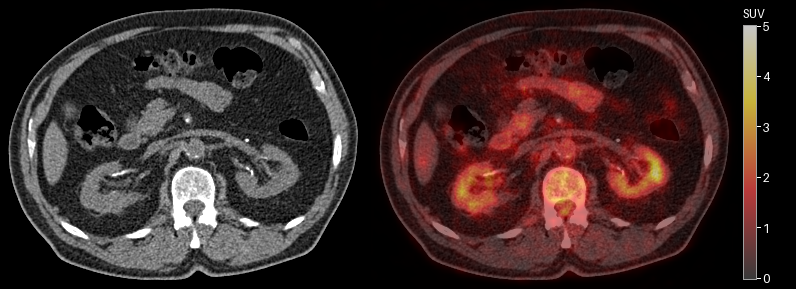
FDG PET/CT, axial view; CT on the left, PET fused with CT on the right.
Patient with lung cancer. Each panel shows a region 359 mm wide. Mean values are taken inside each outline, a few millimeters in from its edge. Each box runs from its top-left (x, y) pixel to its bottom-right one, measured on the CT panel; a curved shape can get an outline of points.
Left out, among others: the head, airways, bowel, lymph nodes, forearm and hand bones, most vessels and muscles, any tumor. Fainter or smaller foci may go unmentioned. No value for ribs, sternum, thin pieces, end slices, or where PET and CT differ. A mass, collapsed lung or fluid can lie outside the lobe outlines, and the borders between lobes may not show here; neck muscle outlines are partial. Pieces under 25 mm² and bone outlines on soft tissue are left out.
Abdomen.
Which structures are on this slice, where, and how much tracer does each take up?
Structures:
- Gallbladder: (64, 104) to (74, 116)
- Left kidney: (235, 144) to (298, 197); SUVmean 2.6
- Right kidney: (79, 162) to (140, 212); SUVmean 2.3
- Liver: (42, 122) to (68, 183)
- Pancreas: (138, 97) to (171, 135); SUVmean 1.6
- Aorta: (186, 137) to (205, 158); SUVmean 1.8
- Inferior vena cava: (147, 141) to (163, 152)
- Left deep back muscles: (202, 221) to (277, 260); SUVmean 0.7
- Right deep back muscles: (110, 228) to (188, 266); SUVmean 0.6
- Left psoas: (219, 177) to (223, 195)
- Right psoas: (159, 184) to (168, 206)
- Vertebrae (parts of two levels): (172, 167) to (217, 229) and (181, 216) to (189, 226) and (199, 216) to (208, 223) and (190, 231) to (198, 247); SUVmean 2.4
- Right ribs: (29, 141) to (34, 155) and (61, 221) to (86, 238) and (126, 229) to (150, 237)
- Left ribs: (316, 82) to (323, 89) and (333, 134) to (340, 164) and (286, 216) to (303, 227) and (241, 219) to (257, 224)
Increased uptake in or close to the left kidney lies at (282, 170) to (286, 176); peak SUV 4.2 in this picture.